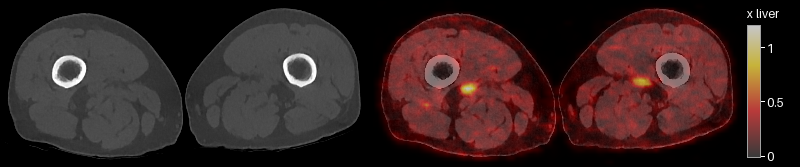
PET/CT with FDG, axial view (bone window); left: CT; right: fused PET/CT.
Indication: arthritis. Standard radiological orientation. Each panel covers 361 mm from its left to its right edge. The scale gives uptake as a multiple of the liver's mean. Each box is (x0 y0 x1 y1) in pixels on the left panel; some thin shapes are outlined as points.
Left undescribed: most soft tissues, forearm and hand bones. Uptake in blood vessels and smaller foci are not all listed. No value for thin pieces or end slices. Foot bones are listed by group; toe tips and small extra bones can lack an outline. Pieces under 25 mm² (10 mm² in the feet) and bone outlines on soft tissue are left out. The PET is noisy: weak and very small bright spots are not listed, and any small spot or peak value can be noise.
The slice passes through the thighs.
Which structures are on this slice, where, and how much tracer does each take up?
Left femur, (282 51 317 87), mean uptake 0.1 times the liver's. Right femur, (51 54 86 88), mean uptake 0.1 times the liver's.